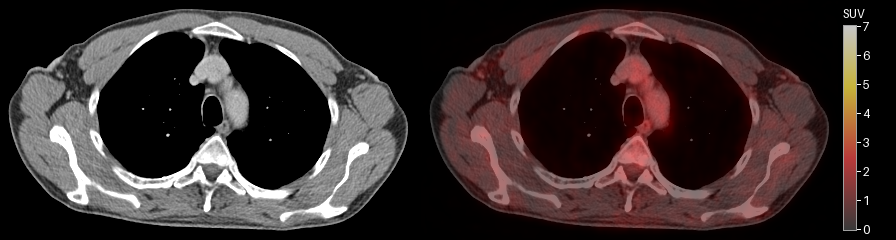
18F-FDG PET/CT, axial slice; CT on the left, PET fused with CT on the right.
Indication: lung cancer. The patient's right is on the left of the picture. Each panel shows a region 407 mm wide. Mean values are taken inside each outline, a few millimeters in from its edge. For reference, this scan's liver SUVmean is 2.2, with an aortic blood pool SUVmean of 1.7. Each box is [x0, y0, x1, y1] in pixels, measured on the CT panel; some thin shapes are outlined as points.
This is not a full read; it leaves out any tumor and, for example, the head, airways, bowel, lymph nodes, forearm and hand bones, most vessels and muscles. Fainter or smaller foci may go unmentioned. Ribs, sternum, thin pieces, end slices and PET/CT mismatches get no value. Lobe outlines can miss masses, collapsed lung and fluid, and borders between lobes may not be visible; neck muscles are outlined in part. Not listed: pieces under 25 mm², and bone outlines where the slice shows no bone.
Chest.
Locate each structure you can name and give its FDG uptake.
The left upper lobe is at [220, 39, 329, 188], SUVmean 0.3, well below the liver. Right upper lobe [98, 33, 214, 177]: SUVmean 0.3, well below the liver. The aorta is at [229, 101, 243, 115]. The left deep back muscles are at [213, 189, 245, 209], SUVmean 0.9. Right deep back muscles, [170, 186, 202, 209], SUVmean 0.7. The left scapula is at outline 360,142 363,142 367,145 367,150 364,153 355,157 352,160 349,165 348,175 346,179 335,191 331,199 331,203 334,206 345,207 345,209 343,211 335,215 323,216 316,212 305,212 303,213 305,212 302,210 298,212 294,212 283,220 281,218 281,214 285,212 293,212 298,210 307,210 310,208 313,208 323,202 332,193 334,188 343,178 345,173 348,153 350,149, SUVmean 1.0. Right scapula, outline 55,125 63,127 69,134 77,163 91,182 106,191 133,194 138,205 103,192 92,184 87,188 87,202 69,198 68,192 77,183 69,166 67,151 49,136, SUVmean 1.1. Sternum at [194, 22, 241, 39]. The vertebrae (parts of two levels) are at [197, 136, 231, 165] and [175, 167, 205, 188] and [217, 170, 245, 194] and [204, 190, 212, 211], SUVmean 1.8. The right ribs are at [130, 32, 156, 54] and [90, 92, 99, 112] and [90, 132, 103, 154] and outline 193,158 194,167 169,186 138,188 115,171 117,167 140,178 162,178 183,170. Left ribs: [277, 46, 300, 65] and [329, 99, 337, 123] and [310, 150, 329, 177] and outline 232,162 238,173 253,186 281,192 286,190 288,194 283,197 252,195 230,171.